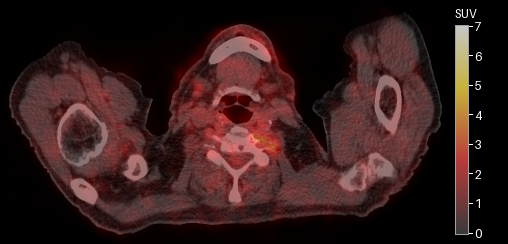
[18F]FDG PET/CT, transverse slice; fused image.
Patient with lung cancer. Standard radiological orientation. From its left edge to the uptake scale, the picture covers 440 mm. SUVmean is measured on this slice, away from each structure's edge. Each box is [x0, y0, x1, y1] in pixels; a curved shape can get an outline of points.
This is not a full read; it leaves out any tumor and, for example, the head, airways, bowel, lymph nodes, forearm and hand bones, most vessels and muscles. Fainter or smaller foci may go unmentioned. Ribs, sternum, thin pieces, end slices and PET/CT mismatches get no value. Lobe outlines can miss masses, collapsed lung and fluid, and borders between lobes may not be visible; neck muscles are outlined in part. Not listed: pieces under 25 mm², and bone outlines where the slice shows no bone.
Level of the middle cervical spine.
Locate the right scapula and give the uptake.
At [70, 177, 96, 202]; SUVmean 1.0.
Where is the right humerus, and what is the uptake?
At [57, 102, 109, 166]; SUVmean 0.6.
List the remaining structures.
Right deep back muscles (part): [193, 170, 223, 198]; SUVmean 1.1
Left scapula: [368, 153, 392, 178]; SUVmean 0.8
Left deep back muscles (part): [244, 170, 272, 198]; SUVmean 0.9
Left clavicle: [340, 165, 368, 189]; SUVmean 0.9
Cervical vertebrae (parts of three levels): [232, 127, 246, 132] and [213, 133, 268, 163] and [205, 144, 214, 147] and outline 210,150 217,153 233,170 240,170 257,157 237,177 237,192 240,196 238,201 230,201 230,191 235,183 235,177 223,164 207,158; SUVmean 1.6
Right clavicle: [120, 155, 146, 179]; SUVmean 1.0
Left humerus: [375, 74, 400, 131]; SUVmean 0.8
A focus of increased uptake lies at the level of the middle of the neck, left of the midline, next to the spine, at [253, 133, 275, 149]; peak SUV 3.4 in this picture. At the edge of a vertebra, degenerative change or muscle can take up FDG; infection, inflammation or a tumor can look the same.